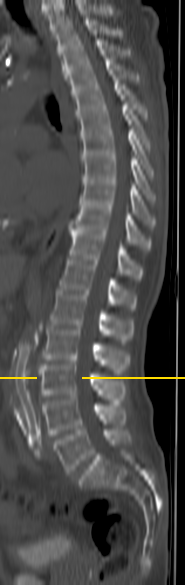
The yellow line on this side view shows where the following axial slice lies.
The line runs through the body of L3.
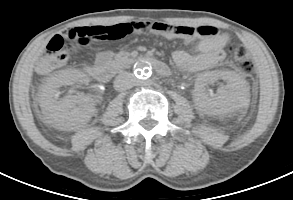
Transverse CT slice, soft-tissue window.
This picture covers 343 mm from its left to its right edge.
Tissue areas on this L3 slice:
Subcutaneous fat: 91 cm²
Skeletal muscle: 156 cm², mean density 22 HU
Visceral fat: 80 cm², mean density -51 HU